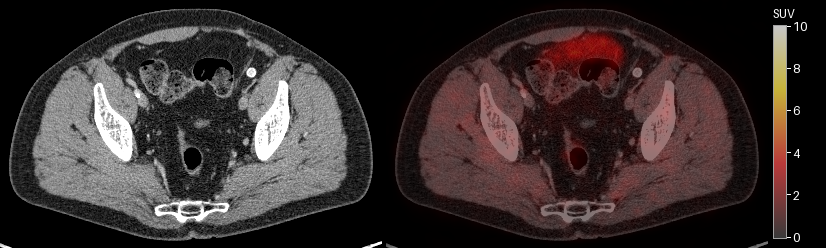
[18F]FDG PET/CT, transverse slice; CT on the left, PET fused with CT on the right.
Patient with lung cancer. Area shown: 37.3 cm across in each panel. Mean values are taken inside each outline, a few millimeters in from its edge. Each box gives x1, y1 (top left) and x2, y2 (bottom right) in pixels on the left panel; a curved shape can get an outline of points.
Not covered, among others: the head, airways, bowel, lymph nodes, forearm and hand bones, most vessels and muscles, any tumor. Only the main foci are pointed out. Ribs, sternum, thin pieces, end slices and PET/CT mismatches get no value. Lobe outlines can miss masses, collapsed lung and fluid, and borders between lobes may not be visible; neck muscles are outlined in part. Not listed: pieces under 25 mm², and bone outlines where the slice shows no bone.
Pelvis.
Right external iliac artery: x1=134 y1=89 x2=141 y2=97. Left external iliac vein: x1=239 y1=95 x2=247 y2=108. The right external iliac vein is at x1=137 y1=94 x2=147 y2=106. The left gluteus maximus is at outline 339,147 344,168 337,183 285,200 253,216 243,219 231,216 234,204 268,181 295,174, SUVmean 0.8. The right gluteus maximus is at x1=36 y1=151 x2=153 y2=222, SUVmean 0.8. The left gluteus medius is at x1=278 y1=77 x2=341 y2=170, SUVmean 1.0. The right gluteus medius is at x1=39 y1=83 x2=83 y2=156, SUVmean 0.9. Left gluteus minimus x1=281 y1=80 x2=307 y2=151: SUVmean 0.9. Right gluteus minimus, outline 80,78 86,81 89,89 87,114 90,123 109,153 91,145 74,125 71,100 76,81, SUVmean 1.2. Left iliopsoas, x1=247 y1=60 x2=286 y2=117, SUVmean 0.9. Right iliopsoas x1=94 y1=64 x2=135 y2=119: SUVmean 0.9. The left ilium is at x1=254 y1=81 x2=289 y2=159, SUVmean 1.3. Right ilium x1=94 y1=83 x2=132 y2=160: SUVmean 1.2. The sacrum is at x1=154 y1=201 x2=229 y2=222, SUVmean 0.5.